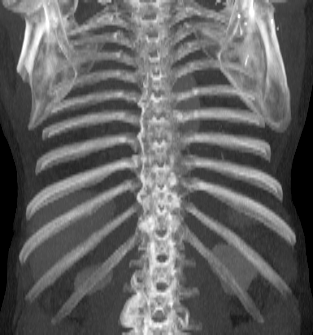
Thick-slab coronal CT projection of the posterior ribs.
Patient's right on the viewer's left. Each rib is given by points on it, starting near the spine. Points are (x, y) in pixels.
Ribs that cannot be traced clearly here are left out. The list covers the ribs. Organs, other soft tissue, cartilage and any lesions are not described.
Right 1st rib: (118, 11)
Right 2nd rib: (120, 21)
Right 3rd rib: (122, 39) (102, 38)
Right 4th rib: (125, 58) (104, 54)
Right 5th rib: (126, 75) (106, 74) (85, 79)
Right 6th rib: (127, 95) (106, 95) (86, 100)
Right 7th rib: (128, 115) (107, 115) (86, 120)
Right 8th rib: (129, 139) (108, 140) (88, 147)
Right 9th rib: (130, 163) (110, 168) (89, 178)
Right 10th rib: (131, 185) (110, 194) (90, 207)
Right 11th rib: (131, 210) (111, 225) (91, 240)
Right 12th rib: (132, 241) (112, 260) (90, 281)
Left 1st rib: (196, 4)
Left 2nd rib: (178, 16)
Left 3rd rib: (181, 33) (199, 24) (220, 23)
Left 4th rib: (183, 50) (203, 42)
Left 5th rib: (185, 69) (205, 63)
Left 6th rib: (185, 94) (206, 90) (227, 90)
Left 7th rib: (186, 115) (207, 113) (228, 114)
Left 8th rib: (188, 137) (208, 138) (229, 142)
Left 9th rib: (189, 162) (209, 163) (230, 169)
Left 10th rib: (189, 184) (210, 188) (231, 197)
Left 11th rib: (190, 207) (211, 223) (232, 238)
Left 12th rib: (191, 237) (212, 258) (232, 279)